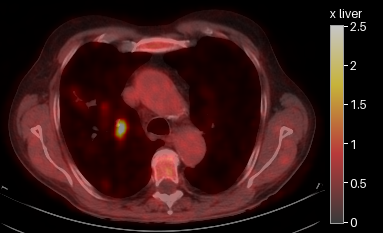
PET/CT with FDG, axial slice; fused image.
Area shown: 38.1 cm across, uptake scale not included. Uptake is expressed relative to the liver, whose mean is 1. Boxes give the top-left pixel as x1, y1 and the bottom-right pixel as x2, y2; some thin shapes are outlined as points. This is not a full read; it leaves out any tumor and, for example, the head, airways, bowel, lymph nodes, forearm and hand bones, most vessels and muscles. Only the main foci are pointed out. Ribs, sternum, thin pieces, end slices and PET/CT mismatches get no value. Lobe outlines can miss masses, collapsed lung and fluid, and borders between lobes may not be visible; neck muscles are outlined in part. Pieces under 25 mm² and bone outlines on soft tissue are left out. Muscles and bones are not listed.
The slice passes through the chest.
[{"structure": "left lower lobe", "location": "x1=186 y1=165 x2=234 y2=192", "uptake": "mean uptake 0.2 times the liver's"}, {"structure": "right lower lobe", "location": "x1=91 y1=151 x2=153 y2=197", "uptake": "mean uptake 0.2 times the liver's"}, {"structure": "left upper lobe", "location": "x1=168 y1=38 x2=259 y2=178", "uptake": "mean uptake 0.2 times the liver's"}, {"structure": "right upper lobe", "location": "x1=60 y1=43 x2=161 y2=182", "uptake": "mean uptake 0.2 times the liver's"}, {"structure": "aorta", "location": "x1=139 y1=70 x2=185 y2=116 and x1=176 y1=128 x2=206 y2=166", "uptake": "mean uptake 0.7 times the liver's"}]
There is a focus of increased uptake in the right lung field, in or next to the right upper lobe (peak above 2.5 times the liver's mean, the top of the scale), at x1=116 y1=120 x2=126 y2=137.